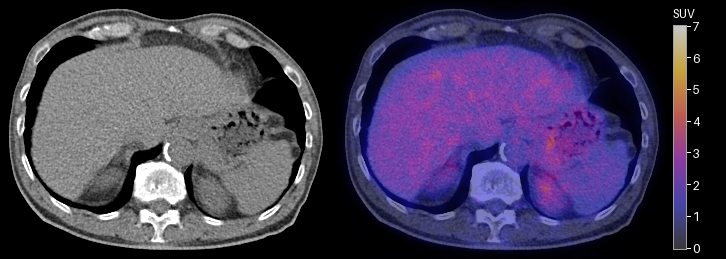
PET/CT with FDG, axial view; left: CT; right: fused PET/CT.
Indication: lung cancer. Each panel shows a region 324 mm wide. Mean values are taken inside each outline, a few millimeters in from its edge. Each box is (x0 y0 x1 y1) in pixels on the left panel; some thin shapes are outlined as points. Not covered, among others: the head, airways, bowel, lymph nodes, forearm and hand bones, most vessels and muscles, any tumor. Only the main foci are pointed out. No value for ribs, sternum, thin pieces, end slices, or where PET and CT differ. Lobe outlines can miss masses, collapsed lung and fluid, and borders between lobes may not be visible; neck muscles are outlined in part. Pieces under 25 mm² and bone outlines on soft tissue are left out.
Lower chest and upper abdomen.
Structures:
- Left kidney: (201 180 223 209); SUVmean 2.8, above the liver
- Right kidney: (94 169 117 188)
- Liver: (31 46 234 199); SUVmean 2.3
- Left lower lobe: (255 76 305 146) and (291 160 299 183) and (184 169 190 194); SUVmean 0.3, well below the liver
- Right lower lobe: outline 69,38 75,43 90,43 90,46 67,55 50,70 40,87 30,126 24,125 27,93 34,82 38,64 58,43 and outline 155,147 159,149 153,157 141,160 134,167 131,192 125,203 113,211 95,212 92,209 113,203 121,194 131,172 135,153 and (24 130 28 152)
- Right middle lobe: (71 36 90 42)
- Left upper lobe: (251 47 285 79)
- Spleen: (221 140 293 214); SUVmean 1.7, below the liver
- Stomach: (178 101 270 172); SUVmean 2.4, similar to the liver
- Aorta: (163 138 193 165); SUVmean 1.6, below the liver
- Inferior vena cava: (126 130 142 142)
- Left deep back muscles: (166 218 219 242); SUVmean 0.8
- Right deep back muscles: (94 215 151 240); SUVmean 0.7
- Vertebrae (parts of two levels): outline 152,163 167,164 182,176 182,188 185,190 182,199 173,203 163,197 151,199 152,193 158,190 172,198 181,194 178,188 180,181 167,168 148,171 148,167 144,166 139,172 143,175 142,182 137,188 135,186 138,167 and (137 209 147 225) and (169 210 182 228) and (144 212 174 242)
- Right ribs: (20 84 30 99) and (17 115 23 132) and (21 153 31 177) and (51 196 68 211) and (98 212 117 219)
- Left ribs: (286 71 300 85) and (303 103 311 117) and (306 133 311 146) and (295 164 304 182) and (260 204 279 219) and (206 217 222 225)